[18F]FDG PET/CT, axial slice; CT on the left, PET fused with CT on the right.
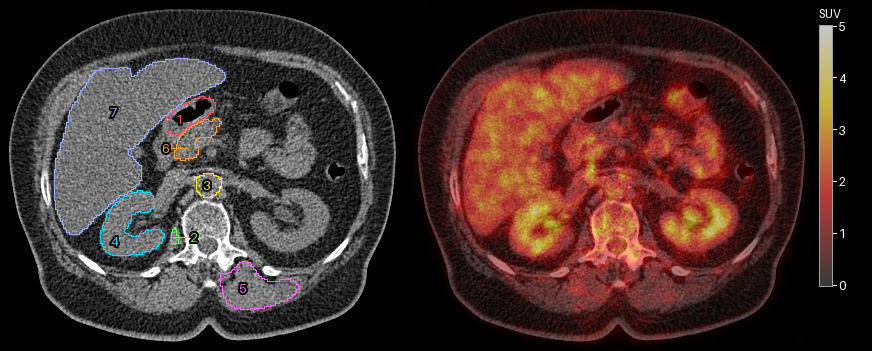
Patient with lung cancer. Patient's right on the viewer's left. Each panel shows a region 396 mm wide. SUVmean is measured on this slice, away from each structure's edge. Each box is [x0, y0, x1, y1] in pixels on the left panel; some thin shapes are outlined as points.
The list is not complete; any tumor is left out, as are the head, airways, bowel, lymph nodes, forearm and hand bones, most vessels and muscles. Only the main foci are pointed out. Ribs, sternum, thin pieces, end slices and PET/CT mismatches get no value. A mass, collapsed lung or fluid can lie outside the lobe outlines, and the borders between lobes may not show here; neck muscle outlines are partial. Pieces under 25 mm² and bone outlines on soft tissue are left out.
Abdomen.
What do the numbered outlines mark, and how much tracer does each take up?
1: stomach with its contents, mean SUV 0.8, well below the liver
2: right psoas muscle
3: aorta, mean SUV 2.0, similar to the liver
4: right kidney, mean SUV 2.9, above the liver
5: left paraspinal muscles, mean SUV 0.8
6: pancreas, mean SUV 1.9, similar to the liver
7: liver, mean SUV 2.2
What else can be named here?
Gallbladder: [129, 147, 141, 157]
Left kidney: [251, 189, 328, 251]; mean SUV 2.6, above the liver
IVC: [163, 169, 187, 188]; mean SUV 2.1, similar to the liver
Portal or splenic vein: [196, 138, 219, 148]
Right paraspinal muscles: [123, 267, 201, 309]; mean SUV 0.9
Left psoas muscle: [236, 227, 242, 240]
Vertebrae (parts of two levels): [169, 201, 245, 268] and [206, 281, 213, 286]; mean SUV 2.4
Right ribs: [42, 177, 49, 202] and [82, 255, 102, 272] and [141, 269, 159, 274]
Left ribs: [357, 134, 366, 175] and [327, 237, 346, 260] and [263, 267, 279, 274]
On PET there is increased uptake at [298, 229, 303, 234] and [307, 214, 312, 225], in or next to the left kidney (highest among them: SUV up to 4.3 here). Increased uptake in or close to the right kidney lies at [122, 207, 127, 215]; SUV up to 4.6 here.